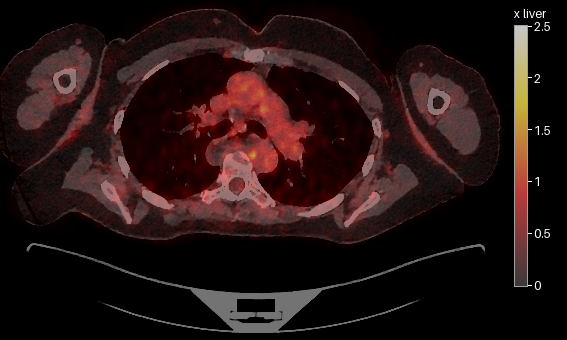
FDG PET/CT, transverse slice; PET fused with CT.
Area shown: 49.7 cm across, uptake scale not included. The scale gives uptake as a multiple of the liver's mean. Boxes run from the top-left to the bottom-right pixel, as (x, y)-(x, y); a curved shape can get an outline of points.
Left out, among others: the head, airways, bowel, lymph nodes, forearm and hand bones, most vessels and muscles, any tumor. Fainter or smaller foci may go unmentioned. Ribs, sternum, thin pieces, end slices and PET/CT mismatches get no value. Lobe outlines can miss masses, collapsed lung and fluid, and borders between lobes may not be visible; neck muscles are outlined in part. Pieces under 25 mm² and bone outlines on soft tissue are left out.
Chest.
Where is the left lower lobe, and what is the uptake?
At (258, 154)-(349, 207); mean uptake 0.3 times the liver's.
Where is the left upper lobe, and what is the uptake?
At (267, 65)-(374, 180); mean uptake 0.2 times the liver's.
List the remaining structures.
Left ribs: (340, 81)-(359, 100) and (372, 120)-(380, 137) and (361, 155)-(373, 176) and (252, 174)-(276, 205) and outline (337, 195) (342, 195) (342, 199) (327, 211) (316, 216) (298, 214) (300, 211) (311, 209) (331, 200)
Right scapula: outline (103, 183) (108, 183) (114, 188) (123, 208) (131, 218) (129, 222) (126, 222) (120, 209) (107, 199) (101, 190)
Pulmonary artery: (260, 95)-(299, 157); mean uptake 0.8 times the liver's
Right ribs: (143, 61)-(166, 80) and (114, 112)-(123, 132) and (118, 156)-(128, 177) and (140, 189)-(173, 208)
Right humerus: (53, 68)-(76, 93); mean uptake 0.2 times the liver's
Left humerus: (428, 88)-(450, 114); mean uptake 0.1 times the liver's
Sternum: (240, 49)-(267, 62)
Aorta: (227, 71)-(261, 104) and (250, 143)-(278, 173); mean uptake 0.8 times the liver's
Vertebra: outline (235, 152) (248, 160) (251, 166) (249, 185) (268, 200) (264, 207) (251, 197) (237, 203) (220, 196) (204, 200) (204, 195) (221, 188) (222, 165) (227, 155); mean uptake 0.5 times the liver's
Right deep back muscles: (194, 200)-(230, 219); mean uptake 0.4 times the liver's
Right lower lobe: (127, 138)-(217, 199); mean uptake 0.2 times the liver's
Left deep back muscles: (238, 201)-(273, 220); mean uptake 0.3 times the liver's
Left scapula: (345, 194)-(378, 227)
Right upper lobe: (120, 52)-(252, 160); mean uptake 0.1 times the liver's